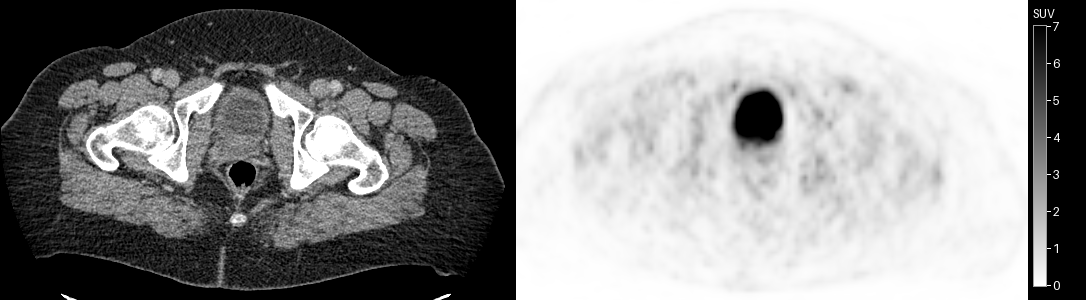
PET/CT with FDG, axial view; left: CT; right: PET, darker meaning more uptake.
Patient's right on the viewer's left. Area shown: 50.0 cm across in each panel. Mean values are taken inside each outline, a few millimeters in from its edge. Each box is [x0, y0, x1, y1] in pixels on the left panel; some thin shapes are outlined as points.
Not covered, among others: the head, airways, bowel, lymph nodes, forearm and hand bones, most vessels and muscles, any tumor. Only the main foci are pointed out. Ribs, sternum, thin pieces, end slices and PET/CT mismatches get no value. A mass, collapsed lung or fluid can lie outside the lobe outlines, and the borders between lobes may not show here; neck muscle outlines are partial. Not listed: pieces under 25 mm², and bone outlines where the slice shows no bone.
Pelvis.
On this slice:
Bladder: [215, 87, 268, 140]; peak above the display maximum of SUV 7
Left femoral artery: [331, 81, 342, 93]
Right femoral artery: [152, 68, 162, 80]
Left femoral vein: [309, 79, 330, 96]; mean SUV 1.2
Right femoral vein: [163, 70, 179, 86]; mean SUV 1.3
Left gluteus maximus: [266, 181, 417, 246]; mean SUV 0.8
Right gluteus maximus: [64, 161, 203, 235]; mean SUV 0.6
Left iliopsoas muscle: [334, 90, 374, 138]; mean SUV 0.9
Right iliopsoas muscle: [121, 74, 156, 101]; mean SUV 1.0
Left acetabulum, superior pubic ramus and ischium: outline 267,83 274,84 287,97 314,112 301,133 301,146 326,163 327,171 304,188 292,186 295,121 291,115 284,117 273,111 264,89; mean SUV 1.6
Right acetabulum, superior pubic ramus and ischium: outline 213,83 223,84 217,99 206,111 189,116 185,144 188,175 183,182 178,182 152,165 150,155 178,140 178,121 173,112 176,101; mean SUV 1.6
Coccyx or lowest sacrum: [232, 215, 244, 225]
Left femur: [305, 115, 387, 193]; mean SUV 0.9
Right femur: [86, 105, 173, 169]; mean SUV 0.9